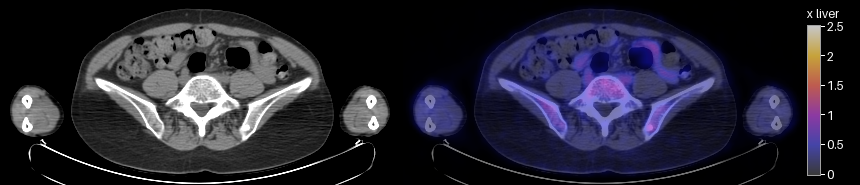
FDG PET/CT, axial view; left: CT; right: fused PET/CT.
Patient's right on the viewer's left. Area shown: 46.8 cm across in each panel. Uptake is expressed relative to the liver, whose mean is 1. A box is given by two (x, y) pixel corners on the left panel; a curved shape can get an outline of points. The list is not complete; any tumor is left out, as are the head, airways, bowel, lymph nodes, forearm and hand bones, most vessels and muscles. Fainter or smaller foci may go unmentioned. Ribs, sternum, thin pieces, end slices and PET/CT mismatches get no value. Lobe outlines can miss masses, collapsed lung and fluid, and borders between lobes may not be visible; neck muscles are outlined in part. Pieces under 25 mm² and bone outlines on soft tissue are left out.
Lower abdomen, at the iliac crests.
The left iliac artery is at (222, 75)-(227, 81). The right iliac artery is at (181, 67)-(187, 73). Left iliac vein at (213, 74)-(223, 82). Right iliac vein at (179, 74)-(187, 82). The left deep back muscles are at (206, 123)-(237, 149), mean uptake 0.2 times the liver's. Right deep back muscles, (165, 116)-(197, 148), mean uptake 0.3 times the liver's. Left gluteus medius at outline (288, 96) (292, 96) (292, 101) (262, 123) (265, 113) (276, 102). Right gluteus medius at outline (111, 92) (127, 100) (138, 112) (141, 122) (114, 102) (109, 96). Left psoas, (228, 72)-(261, 96), mean uptake 0.2 times the liver's. The left iliopsoas is at (259, 93)-(269, 98). The right psoas is at (143, 71)-(177, 96), mean uptake 0.2 times the liver's. Right iliacus: (127, 89)-(142, 96). Left ilium outline (308, 78) (310, 82) (306, 88) (275, 101) (263, 113) (254, 131) (246, 139) (242, 139) (240, 129) (251, 104): mean uptake 0.7 times the liver's. The right ilium is at outline (97, 79) (150, 103) (162, 122) (161, 136) (158, 138) (147, 127) (139, 111) (128, 100) (100, 87), mean uptake 0.7 times the liver's. Vertebra (167, 76)-(237, 135): mean uptake 0.8 times the liver's.